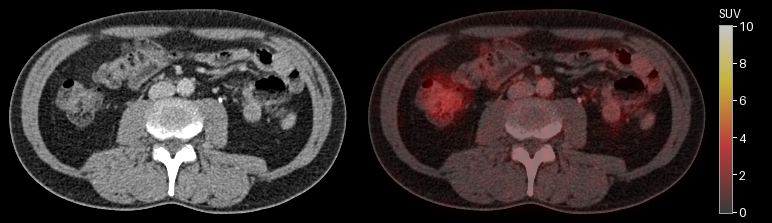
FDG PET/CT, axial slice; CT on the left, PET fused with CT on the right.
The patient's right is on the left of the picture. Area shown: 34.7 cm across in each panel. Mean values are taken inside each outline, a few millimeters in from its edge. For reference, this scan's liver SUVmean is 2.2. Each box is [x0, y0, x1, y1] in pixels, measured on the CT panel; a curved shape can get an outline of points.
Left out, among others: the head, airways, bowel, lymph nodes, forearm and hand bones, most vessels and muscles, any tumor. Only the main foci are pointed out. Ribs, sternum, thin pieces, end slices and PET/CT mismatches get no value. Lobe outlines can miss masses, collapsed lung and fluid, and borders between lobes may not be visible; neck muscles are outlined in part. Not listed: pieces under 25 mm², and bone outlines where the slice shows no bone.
Abdominal level.
Anatomy and uptake:
Aorta: [178, 78, 194, 94]; mean SUV 1.6, below the liver
IVC: [148, 81, 175, 98]; mean SUV 1.2, below the liver
Left paraspinal muscles: [179, 156, 246, 202]; mean SUV 0.6
Right paraspinal muscles: [95, 156, 164, 198]; mean SUV 0.6
Left psoas muscle: [201, 99, 226, 145]; mean SUV 0.7
Right psoas muscle: [118, 101, 146, 143]; mean SUV 0.7
Vertebrae (parts of two levels): [176, 124, 200, 137] and [150, 129, 169, 137] and [187, 146, 195, 160] and outline 158,149 167,152 170,159 174,159 176,153 182,149 189,152 189,160 182,160 175,172 172,194 168,192 170,176 167,166 159,160; mean SUV 1.0